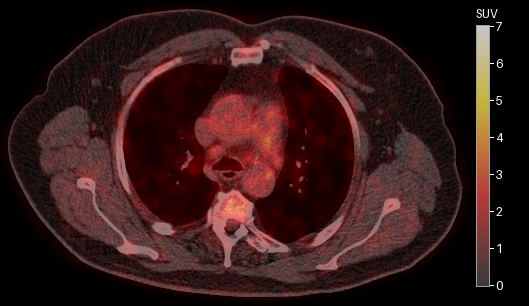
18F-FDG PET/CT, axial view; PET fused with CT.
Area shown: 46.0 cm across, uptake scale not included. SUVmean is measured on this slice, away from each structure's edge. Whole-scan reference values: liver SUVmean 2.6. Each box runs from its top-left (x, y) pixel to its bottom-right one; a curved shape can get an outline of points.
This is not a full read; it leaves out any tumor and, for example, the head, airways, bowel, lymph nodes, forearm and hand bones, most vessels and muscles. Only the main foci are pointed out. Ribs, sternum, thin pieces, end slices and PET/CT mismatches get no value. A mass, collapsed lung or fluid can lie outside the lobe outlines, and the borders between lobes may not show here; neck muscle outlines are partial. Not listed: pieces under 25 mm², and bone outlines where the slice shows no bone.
Thoracic level.
[{"structure": "lower lobe of the left lung", "location": "(258, 210) to (303, 241)"}, {"structure": "upper lobe of the left lung", "location": "(257, 70) to (353, 233)", "uptake": "mean SUV 0.7, well below the liver"}, {"structure": "upper lobe of the right lung", "location": "(124, 65) to (222, 224)", "uptake": "mean SUV 0.7, well below the liver"}, {"structure": "aorta", "location": "(215, 97) to (250, 142) and (241, 163) to (274, 196)", "uptake": "mean SUV 2.0, below the liver"}, {"structure": "pulmonary artery", "location": "(252, 107) to (277, 153)", "uptake": "mean SUV 2.4, similar to the liver"}, {"structure": "left paraspinal muscles", "location": "(234, 244) to (265, 267)", "uptake": "mean SUV 0.6"}, {"structure": "right paraspinal muscles", "location": "(189, 236) to (222, 263)", "uptake": "mean SUV 0.6"}, {"structure": "left scapula", "location": "outline (390, 198) (397, 199) (399, 207) (386, 213) (369, 237) (341, 254) (335, 268) (318, 267) (365, 238) (376, 224) (385, 201)"}, {"structure": "right scapula", "location": "outline (80, 178) (89, 178) (94, 182) (98, 209) (126, 239) (134, 245) (151, 248) (157, 253) (156, 257) (125, 253) (118, 249) (123, 242) (121, 236) (98, 213) (92, 193) (78, 186)", "uptake": "mean SUV 1.4"}, {"structure": "sternum", "location": "(231, 41) to (263, 65)"}, {"structure": "vertebrae (parts of two levels)", "location": "(214, 190) to (253, 221) and (214, 220) to (225, 230) and (235, 225) to (247, 233) and outline (214, 228) (229, 237) (242, 234) (231, 247) (230, 266) (224, 266) (223, 242) (215, 233) and (248, 237) to (265, 250)", "uptake": "mean SUV 2.7"}, {"structure": "right ribs", "location": "(127, 62) to (174, 104) and (117, 137) to (130, 193) and (208, 211) to (212, 224) and (154, 224) to (174, 233)"}, {"structure": "left ribs", "location": "outline (312, 67) (333, 83) (347, 102) (356, 122) (359, 149) (355, 144) (357, 137) (352, 133) (345, 108) (328, 87) (308, 72) and (311, 217) to (340, 246) and outline (251, 219) (253, 225) (259, 231) (287, 247) (287, 249) (281, 251) (269, 250) (266, 243) (250, 230) (248, 222)"}]